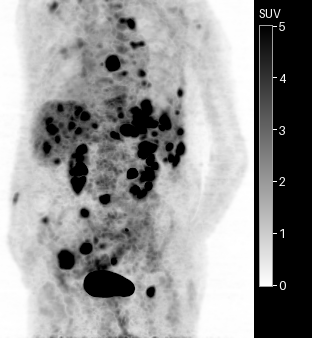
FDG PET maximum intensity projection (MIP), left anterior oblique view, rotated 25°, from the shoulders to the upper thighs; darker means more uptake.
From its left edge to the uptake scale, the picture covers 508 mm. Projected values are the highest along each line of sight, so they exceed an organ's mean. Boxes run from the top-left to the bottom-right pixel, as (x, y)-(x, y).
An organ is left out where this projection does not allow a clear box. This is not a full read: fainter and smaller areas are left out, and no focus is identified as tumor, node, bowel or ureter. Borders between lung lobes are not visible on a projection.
| Structure | Location | Uptake |
|---|---|---|
| liver | (31, 98)-(114, 174) | projected value about SUV 3.0 |
| right kidney | (63, 139)-(93, 200) | peak over SUV 5, where the scale ends |
| left kidney | (125, 142)-(163, 204) | peak over SUV 5, where the scale ends |
Focal uptake in the chest, near the midline, at (104, 53)-(121, 71): peak over SUV 5, where the scale ends. Increased uptake in the lower chest or upper abdomen, left of the midline covers (130, 98)-(155, 140) (peak over SUV 5, where the scale ends). A focus of increased uptake lies over the spine, at (98, 193)-(111, 204); peak over SUV 5, where the scale ends. There is a focus of increased uptake over the right hip bone (peak over SUV 5, where the scale ends), at (57, 248)-(75, 269). There is a focus of increased uptake over the right hip bone (peak over SUV 5, where the scale ends), at (78, 241)-(93, 255). A focus of increased uptake lies over the left hip bone, at (146, 286)-(155, 297); peak over SUV 5, where the scale ends.
Further increased uptake at (119, 123)-(139, 138) (peak over SUV 5, where the scale ends) lies outside the named organs, though on this projection it may overlap them. There is also increased uptake at (83, 259)-(134, 297), (137, 139)-(158, 159), (165, 142)-(174, 162), (175, 140)-(186, 156) and (171, 154)-(181, 167) on this projection (highest among them: peak over SUV 5, where the scale ends).